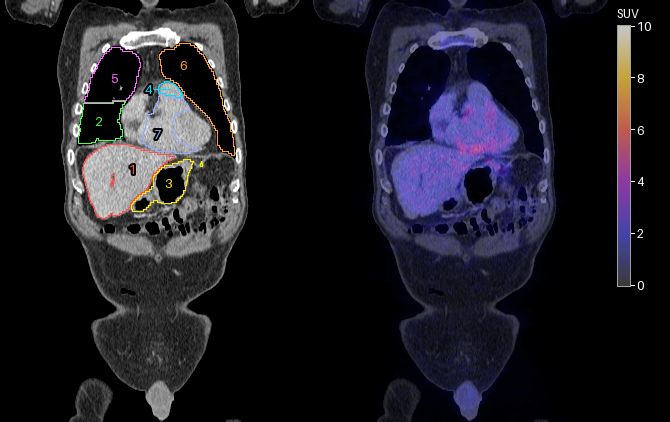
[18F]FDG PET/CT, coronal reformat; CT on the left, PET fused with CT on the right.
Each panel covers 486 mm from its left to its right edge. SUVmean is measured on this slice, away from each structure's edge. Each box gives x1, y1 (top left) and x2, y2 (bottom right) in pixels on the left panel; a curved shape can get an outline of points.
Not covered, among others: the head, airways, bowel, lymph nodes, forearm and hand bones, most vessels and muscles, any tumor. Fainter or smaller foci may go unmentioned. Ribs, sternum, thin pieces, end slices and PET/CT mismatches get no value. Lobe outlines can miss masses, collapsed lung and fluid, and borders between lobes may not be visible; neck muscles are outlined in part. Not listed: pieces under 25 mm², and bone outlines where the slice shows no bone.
The plane lies in the front part of the trunk.
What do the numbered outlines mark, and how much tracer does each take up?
1: liver, SUVmean 2.2
2: right middle lobe, SUVmean 0.4, well below the liver
3: stomach, SUVmean 0.6, well below the liver
4: pulmonary artery, SUVmean 1.5, below the liver
5: right upper lobe, SUVmean 0.4, well below the liver
6: left upper lobe, SUVmean 0.3, well below the liver
7: right ventricle, SUVmean 2.6, above the liver
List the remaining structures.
Myocardium: x1=173 y1=109 x2=211 y2=147; SUVmean 2.7, above the liver
Right atrium: x1=120 y1=96 x2=145 y2=138; SUVmean 2.2, similar to the liver
Left ventricle: x1=188 y1=122 x2=206 y2=140
Sternum: x1=130 y1=28 x2=167 y2=48
Right ribs: x1=102 y1=43 x2=108 y2=52 and x1=90 y1=64 x2=95 y2=72 and x1=82 y1=83 x2=87 y2=93 and x1=76 y1=103 x2=81 y2=113 and x1=73 y1=124 x2=78 y2=136 and x1=67 y1=150 x2=73 y2=162 and x1=71 y1=180 x2=77 y2=190
Left ribs: x1=195 y1=43 x2=201 y2=50 and x1=208 y1=60 x2=213 y2=67 and x1=217 y1=77 x2=222 y2=87 and x1=224 y1=99 x2=229 y2=110 and x1=231 y1=120 x2=236 y2=132 and x1=236 y1=148 x2=240 y2=162 and x1=236 y1=180 x2=238 y2=183